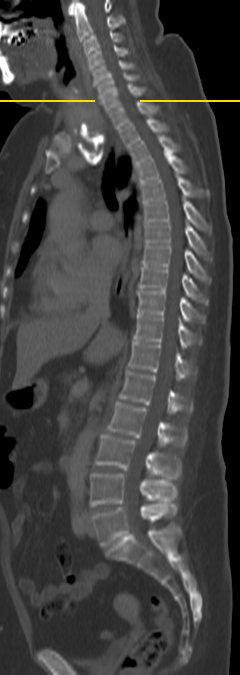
The yellow line on this side view shows where the following axial slice lies.
The line runs through the body of C7.
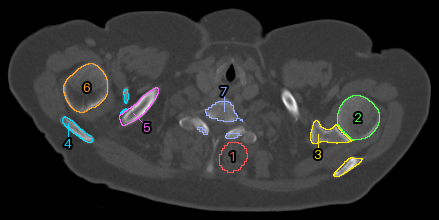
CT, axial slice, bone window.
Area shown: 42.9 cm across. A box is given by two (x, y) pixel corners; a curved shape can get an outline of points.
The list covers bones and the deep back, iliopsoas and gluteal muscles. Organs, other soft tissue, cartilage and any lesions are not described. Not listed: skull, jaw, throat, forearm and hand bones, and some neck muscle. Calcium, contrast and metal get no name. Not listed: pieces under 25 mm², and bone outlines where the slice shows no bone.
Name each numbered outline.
1: left deep back muscles (part)
2: left humerus
3: left scapula
4: right scapula
5: right clavicle
6: right humerus
7: C7 vertebra
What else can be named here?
Part of T1: (179, 116)-(208, 131) and (228, 127)-(256, 141) and (206, 164)-(211, 172)
Left clavicle: (281, 89)-(299, 119)
Right deep back muscles (part): (179, 133)-(206, 164)